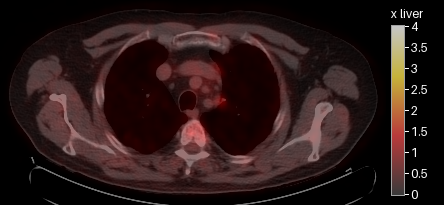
FDG PET/CT, axial view; PET fused with CT.
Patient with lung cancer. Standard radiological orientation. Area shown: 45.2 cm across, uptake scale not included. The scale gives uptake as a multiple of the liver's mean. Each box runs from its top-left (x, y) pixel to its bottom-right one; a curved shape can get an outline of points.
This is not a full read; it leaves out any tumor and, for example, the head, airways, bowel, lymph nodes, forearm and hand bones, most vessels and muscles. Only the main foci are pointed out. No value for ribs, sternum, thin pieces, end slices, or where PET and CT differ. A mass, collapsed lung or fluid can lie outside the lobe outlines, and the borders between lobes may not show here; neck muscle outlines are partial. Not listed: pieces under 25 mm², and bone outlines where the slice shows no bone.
Thoracic level.
| Structure | Location | Uptake |
|---|---|---|
| left upper lobe | (201, 46) to (278, 154) | mean uptake 0.2 times the liver's |
| right upper lobe | (105, 44) to (186, 153) | mean uptake 0.3 times the liver's |
| left deep back muscles | (194, 159) to (218, 175) | mean uptake 0.4 times the liver's |
| right deep back muscles | (156, 156) to (184, 172) | mean uptake 0.4 times the liver's |
| left scapula | outline (320, 102) (327, 102) (332, 108) (320, 123) (318, 157) (310, 160) (312, 144) (308, 140) (296, 141) (283, 147) (310, 128) (315, 107) | mean uptake 0.4 times the liver's |
| right scapula | outline (52, 94) (65, 95) (68, 120) (78, 133) (107, 146) (112, 152) (77, 137) (71, 142) (74, 153) (66, 152) (63, 147) (69, 140) (70, 130) (64, 119) (63, 107) (50, 98) | - |
| sternum | (173, 31) to (222, 46) | - |
| vertebra | (181, 120) to (204, 146) and (176, 150) to (208, 165) | mean uptake 1.0 times the liver's |
| right ribs | (119, 37) to (137, 53) and (96, 86) to (103, 105) and (108, 135) to (126, 153) | - |
| left ribs | (247, 38) to (269, 58) and (274, 112) to (283, 132) and (229, 155) to (251, 163) | - |